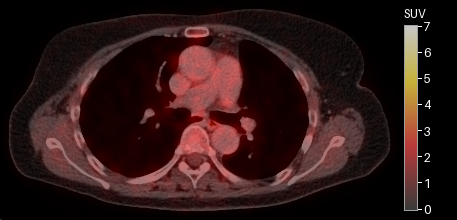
PET/CT with FDG, transverse slice; PET fused with CT.
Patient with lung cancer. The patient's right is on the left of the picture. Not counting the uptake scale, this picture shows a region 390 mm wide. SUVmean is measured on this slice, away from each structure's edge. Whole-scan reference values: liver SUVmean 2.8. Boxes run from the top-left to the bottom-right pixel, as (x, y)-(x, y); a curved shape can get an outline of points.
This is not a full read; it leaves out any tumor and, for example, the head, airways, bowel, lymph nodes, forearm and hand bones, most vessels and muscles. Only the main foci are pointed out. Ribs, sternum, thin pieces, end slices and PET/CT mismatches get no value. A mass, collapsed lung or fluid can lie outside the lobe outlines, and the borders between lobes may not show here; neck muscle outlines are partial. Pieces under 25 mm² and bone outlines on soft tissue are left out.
The slice passes through the chest.
[{"structure": "lower lobe of the left lung", "location": "(223, 132)-(293, 178)", "uptake": "mean SUV 0.6, well below the liver"}, {"structure": "lower lobe of the right lung", "location": "outline (174, 120) (187, 124) (179, 134) (170, 158) (144, 175) (126, 175) (156, 153) (160, 132)"}, {"structure": "upper lobe of the left lung", "location": "(240, 42)-(307, 155)", "uptake": "mean SUV 0.4, well below the liver"}, {"structure": "upper lobe of the right lung", "location": "(80, 37)-(210, 175)", "uptake": "mean SUV 0.5, well below the liver"}, {"structure": "aorta", "location": "(179, 46)-(212, 79) and (211, 126)-(238, 153)", "uptake": "mean SUV 1.6, below the liver"}, {"structure": "pulmonary artery", "location": "(182, 57)-(239, 108) and (248, 122)-(255, 130)", "uptake": "mean SUV 1.7, below the liver"}, {"structure": "left paraspinal muscles", "location": "(200, 174)-(227, 191)", "uptake": "mean SUV 0.8"}, {"structure": "right paraspinal muscles", "location": "(162, 172)-(190, 190)", "uptake": "mean SUV 1.0"}, {"structure": "left scapula", "location": "(289, 136)-(343, 183)"}, {"structure": "right scapula", "location": "(46, 138)-(108, 187)"}, {"structure": "sternum", "location": "(185, 27)-(208, 36)"}, {"structure": "vertebrae (parts of two levels)", "location": "(179, 125)-(210, 155) and (179, 162)-(187, 167) and (200, 163)-(209, 167) and (179, 166)-(209, 184)", "uptake": "mean SUV 2.0"}, {"structure": "right ribs", "location": "(80, 72)-(96, 93) and (71, 106)-(79, 121) and (76, 132)-(84, 147) and outline (178, 148) (180, 151) (179, 157) (163, 175) (150, 181) (133, 182) (133, 180) (147, 176) (164, 167) (174, 157) and (88, 156)-(104, 175)"}, {"structure": "left ribs", "location": "(294, 71)-(307, 91) and (308, 111)-(316, 125) and (302, 137)-(310, 153) and (210, 151)-(240, 181) and (273, 169)-(290, 184)"}]